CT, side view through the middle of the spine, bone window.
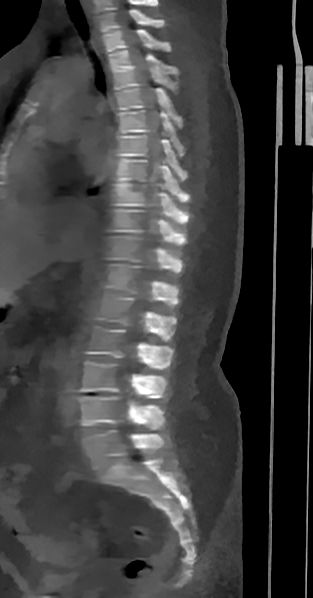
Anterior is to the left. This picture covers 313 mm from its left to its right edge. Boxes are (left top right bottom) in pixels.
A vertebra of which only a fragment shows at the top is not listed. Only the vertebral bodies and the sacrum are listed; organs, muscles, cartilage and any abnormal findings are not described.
The vertebral bodies shown are:
C7: (97 0 106 9) (cut by the top edge)
T1: (100 10 118 28)
T2: (105 30 124 49)
T3: (110 50 128 65)
T4: (114 67 134 87)
T5: (117 88 141 107)
T6: (120 110 144 131)
T7: (118 134 147 153)
T8: (117 158 146 179)
T9: (116 182 144 203)
T10: (112 207 143 229)
T11: (111 236 141 259)
T12: (107 262 137 289)
L1: (98 292 131 320)
L2: (89 326 124 355)
L3: (83 362 116 391)
L4: (81 396 115 423)
L5: (84 428 122 465)
Sacrum and coccyx: (99 458 195 587)